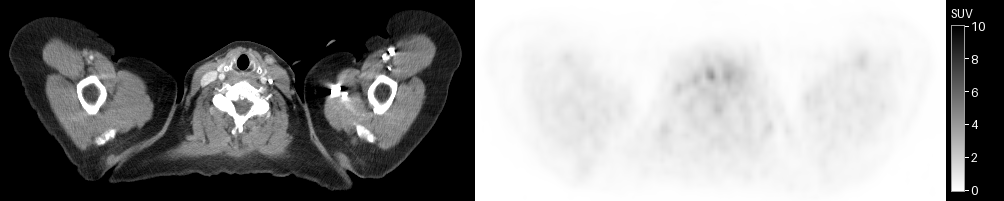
PET/CT with FDG, transverse slice; left: CT; right: PET, darker meaning more uptake.
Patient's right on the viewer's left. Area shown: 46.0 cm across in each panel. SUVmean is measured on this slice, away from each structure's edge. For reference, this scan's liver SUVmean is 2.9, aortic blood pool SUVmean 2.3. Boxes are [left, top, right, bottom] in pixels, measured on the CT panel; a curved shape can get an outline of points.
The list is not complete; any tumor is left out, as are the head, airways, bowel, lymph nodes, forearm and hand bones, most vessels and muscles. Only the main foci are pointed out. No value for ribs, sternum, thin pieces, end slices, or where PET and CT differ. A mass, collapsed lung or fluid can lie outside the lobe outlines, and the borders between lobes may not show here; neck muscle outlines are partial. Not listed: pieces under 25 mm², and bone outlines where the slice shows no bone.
The slice passes through the lower neck.
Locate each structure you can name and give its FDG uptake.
Anatomy and uptake:
Left paraspinal muscles (part): [246, 128, 262, 142]
Right paraspinal muscles (part): [208, 122, 227, 144]; mean SUV 1.0
Left humerus: [368, 75, 396, 115]; mean SUV 0.9
Right humerus: [77, 75, 106, 115]; mean SUV 0.9
Left scapula: [357, 126, 374, 141]
Right scapula: [97, 130, 114, 143]
Cervical vertebrae (parts of two levels): outline 241,82 255,89 264,89 254,95 258,100 270,97 265,100 267,111 252,114 240,126 242,130 237,128 232,133 234,117 214,103 231,103 235,114 240,117 247,114 255,104 251,99 229,97 226,94 228,88 218,90 and [214, 94, 230, 104]; mean SUV 1.8